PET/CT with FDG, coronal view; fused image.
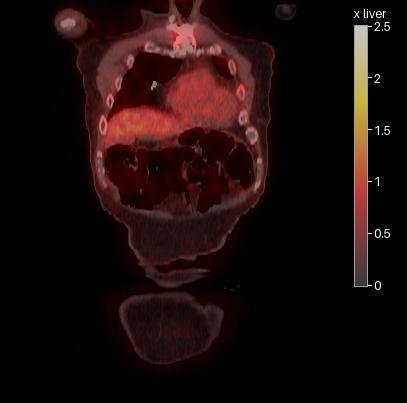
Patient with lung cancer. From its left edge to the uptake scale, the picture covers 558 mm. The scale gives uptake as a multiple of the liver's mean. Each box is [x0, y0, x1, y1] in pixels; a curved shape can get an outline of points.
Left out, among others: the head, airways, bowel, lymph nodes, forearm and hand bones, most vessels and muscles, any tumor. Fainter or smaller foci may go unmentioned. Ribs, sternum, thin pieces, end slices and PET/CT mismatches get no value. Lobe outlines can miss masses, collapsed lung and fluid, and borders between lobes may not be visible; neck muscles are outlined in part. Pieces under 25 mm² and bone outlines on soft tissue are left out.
The plane lies in the front part of the trunk.
[{"structure": "liver", "location": "[106, 109, 190, 146]", "uptake": "here 0.9 times the whole liver's mean"}, {"structure": "right middle lobe", "location": "[112, 72, 170, 111]", "uptake": "mean uptake 0.3 times the liver's"}, {"structure": "left upper lobe", "location": "[213, 59, 228, 74]"}, {"structure": "right upper lobe", "location": "[133, 53, 179, 74]", "uptake": "mean uptake 0.2 times the liver's"}, {"structure": "stomach", "location": "[175, 128, 205, 146]", "uptake": "mean uptake 0.3 times the liver's"}, {"structure": "myocardium", "location": "[226, 100, 234, 115]"}, {"structure": "right ventricle", "location": "[169, 69, 229, 124]", "uptake": "mean uptake 0.7 times the liver's"}, {"structure": "right clavicle", "location": "[169, 16, 173, 24]"}, {"structure": "right humerus", "location": "[63, 19, 74, 30]"}, {"structure": "sternum", "location": "[171, 25, 197, 55]"}, {"structure": "right ribs", "location": "[145, 44, 149, 49] and [128, 56, 133, 68] and [116, 78, 121, 90] and [106, 97, 113, 108] and [100, 116, 106, 133]"}, {"structure": "left ribs", "location": "[228, 62, 235, 74] and [237, 87, 243, 99] and [239, 109, 246, 121] and [251, 128, 256, 136]"}]